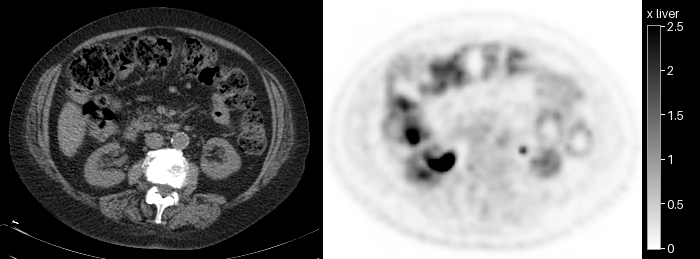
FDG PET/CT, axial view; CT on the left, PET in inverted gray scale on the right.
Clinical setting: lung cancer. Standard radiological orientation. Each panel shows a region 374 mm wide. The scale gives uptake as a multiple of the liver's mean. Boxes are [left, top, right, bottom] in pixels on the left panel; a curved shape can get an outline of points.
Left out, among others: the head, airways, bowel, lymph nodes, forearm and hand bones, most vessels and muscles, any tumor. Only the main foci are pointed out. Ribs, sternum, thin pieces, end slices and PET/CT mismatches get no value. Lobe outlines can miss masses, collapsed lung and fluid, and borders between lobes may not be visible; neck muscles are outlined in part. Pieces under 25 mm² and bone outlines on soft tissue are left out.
Abdomen.
[{"structure": "left kidney", "location": "[200, 137, 240, 178]", "uptake": "mean uptake 1.0 times the liver's"}, {"structure": "right kidney", "location": "[85, 142, 125, 187]", "uptake": "mean uptake 1.5 times the liver's"}, {"structure": "liver", "location": "[57, 103, 85, 157]", "uptake": "here 0.9 times the whole liver's mean"}, {"structure": "pancreas", "location": "[136, 112, 162, 128]", "uptake": "mean uptake 0.5 times the liver's"}, {"structure": "aorta", "location": "[171, 132, 188, 149]", "uptake": "mean uptake 0.9 times the liver's"}, {"structure": "inferior vena cava", "location": "[145, 132, 162, 148]", "uptake": "mean uptake 0.8 times the liver's"}, {"structure": "left deep back muscles", "location": "[165, 202, 216, 228]", "uptake": "mean uptake 0.4 times the liver's"}, {"structure": "right deep back muscles", "location": "[103, 199, 153, 222]", "uptake": "mean uptake 0.3 times the liver's"}, {"structure": "left psoas", "location": "[187, 166, 196, 191]"}, {"structure": "right psoas", "location": "[128, 162, 141, 184]"}, {"structure": "vertebrae (parts of two levels)", "location": "[147, 151, 184, 186] and [146, 187, 156, 201] and [172, 192, 178, 202] and [148, 194, 173, 222]"}]
Increased uptake in or close to the right kidney lies at [97, 172, 104, 176] and [103, 153, 131, 171]; brightest of these: peak over 2.5 x liver, where the scale ends.
Further areas of uptake in the abdomen or pelvis: [82, 127, 96, 144] and [77, 101, 84, 109]; highest among them: peak over 2.5 x liver, where the scale ends.